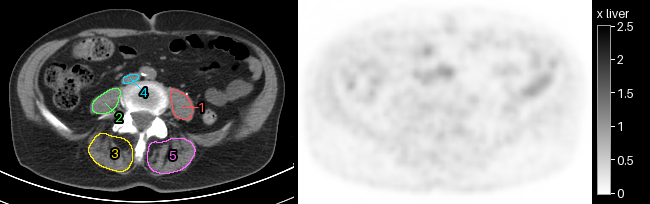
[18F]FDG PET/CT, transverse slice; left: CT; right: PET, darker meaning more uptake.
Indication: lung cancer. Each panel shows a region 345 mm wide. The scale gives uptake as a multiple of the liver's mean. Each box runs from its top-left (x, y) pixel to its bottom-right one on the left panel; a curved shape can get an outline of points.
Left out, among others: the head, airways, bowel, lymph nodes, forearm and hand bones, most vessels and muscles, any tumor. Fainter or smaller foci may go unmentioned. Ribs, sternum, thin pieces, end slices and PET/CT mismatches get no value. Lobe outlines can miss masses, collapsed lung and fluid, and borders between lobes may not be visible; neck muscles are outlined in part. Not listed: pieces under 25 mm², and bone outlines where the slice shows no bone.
Level of the iliac crests.
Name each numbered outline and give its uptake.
1: left psoas, mean uptake 0.3 times the liver's
2: right psoas, mean uptake 0.3 times the liver's
3: right deep back muscles, mean uptake 0.3 times the liver's
4: inferior vena cava
5: left deep back muscles, mean uptake 0.3 times the liver's
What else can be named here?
Left common iliac artery: (149, 71) to (155, 77)
Right common iliac artery: (140, 67) to (147, 75)
Right ilium: (43, 111) to (68, 130)
Vertebrae (parts of two levels): (147, 84) to (165, 100) and outline (129, 104) (144, 109) (131, 111) (129, 113) (131, 120) (127, 121) (116, 130) (113, 130) (113, 126) (118, 118) (127, 112) (127, 106) and (100, 114) to (110, 118) and (153, 118) to (166, 137) and (119, 123) to (135, 132) and (147, 124) to (161, 137) and (135, 135) to (144, 156)